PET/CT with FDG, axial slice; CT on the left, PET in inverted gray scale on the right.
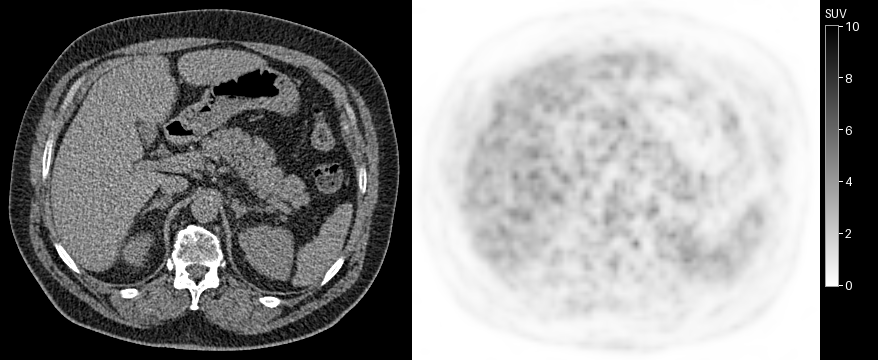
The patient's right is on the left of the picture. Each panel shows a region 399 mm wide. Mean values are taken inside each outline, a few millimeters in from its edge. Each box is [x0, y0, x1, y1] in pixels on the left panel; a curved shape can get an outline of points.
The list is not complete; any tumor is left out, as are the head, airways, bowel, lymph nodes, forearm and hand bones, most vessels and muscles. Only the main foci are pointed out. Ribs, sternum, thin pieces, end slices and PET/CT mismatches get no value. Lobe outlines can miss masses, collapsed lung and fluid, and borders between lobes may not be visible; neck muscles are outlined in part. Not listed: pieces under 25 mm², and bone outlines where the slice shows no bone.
Abdomen.
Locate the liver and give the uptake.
At [51, 55, 176, 271] and [177, 49, 265, 85]; SUVmean 2.6.
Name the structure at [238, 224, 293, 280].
Left kidney, SUVmean 2.5, similar to the liver.
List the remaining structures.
Left deep back muscles: [201, 286, 267, 329]; SUVmean 0.8
Aorta: [191, 195, 217, 222]; SUVmean 2.7, similar to the liver
Portal and splenic vein: [137, 152, 203, 172] and [257, 192, 290, 212]; SUVmean 2.2, below the liver
Right kidney: [121, 232, 153, 265]
Right ribs: [43, 126, 55, 175] and [55, 244, 77, 271] and [168, 260, 173, 268] and [120, 289, 136, 297]
Right deep back muscles: [118, 283, 187, 322]; SUVmean 1.1
Pancreas: [198, 127, 308, 206]; SUVmean 2.1, below the liver
Inferior vena cava: [161, 176, 188, 194]; SUVmean 1.7, below the liver
Left ribs: [360, 167, 365, 191] and [323, 256, 344, 283] and [260, 298, 279, 306]
Vertebrae (parts of two levels): [172, 226, 222, 286] and outline 184,280 193,281 195,286 204,280 217,285 204,288 197,298 197,308 192,309 191,290 187,286 177,288 178,284; SUVmean 1.7
Spleen: [292, 203, 353, 286]; SUVmean 2.2, below the liver
Right adrenal gland: [143, 196, 171, 212]
Gallbladder: [137, 119, 156, 142]; SUVmean 1.3, below the liver
Left adrenal gland: [231, 198, 257, 217]
Stomach: [178, 66, 297, 137]; SUVmean 1.6; in or next to it: peak SUV 4.8 in this picture